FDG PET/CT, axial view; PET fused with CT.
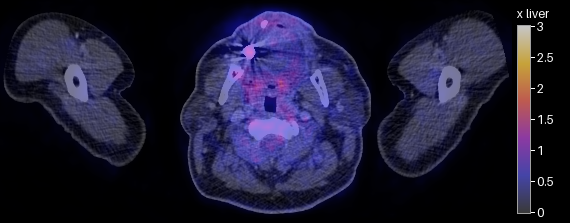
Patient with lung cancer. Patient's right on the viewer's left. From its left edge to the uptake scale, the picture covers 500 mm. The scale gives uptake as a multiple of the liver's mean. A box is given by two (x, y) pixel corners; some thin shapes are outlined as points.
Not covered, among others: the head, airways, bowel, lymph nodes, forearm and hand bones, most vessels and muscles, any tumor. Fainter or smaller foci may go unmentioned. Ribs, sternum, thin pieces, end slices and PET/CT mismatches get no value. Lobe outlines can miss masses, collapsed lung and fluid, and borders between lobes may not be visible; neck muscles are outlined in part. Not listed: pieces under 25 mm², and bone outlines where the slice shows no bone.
Level of the upper cervical spine.
| Structure | Location | Uptake |
|---|---|---|
| left humerus | (438, 65)-(459, 102) | about 0.3 x liver |
| right humerus | (65, 63)-(87, 102) | about 0.3 x liver |
| cervical vertebrae (parts of two levels) | (251, 119)-(290, 138) and (294, 122)-(297, 133) | about 0.8 x liver |